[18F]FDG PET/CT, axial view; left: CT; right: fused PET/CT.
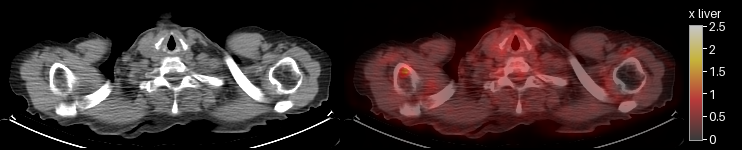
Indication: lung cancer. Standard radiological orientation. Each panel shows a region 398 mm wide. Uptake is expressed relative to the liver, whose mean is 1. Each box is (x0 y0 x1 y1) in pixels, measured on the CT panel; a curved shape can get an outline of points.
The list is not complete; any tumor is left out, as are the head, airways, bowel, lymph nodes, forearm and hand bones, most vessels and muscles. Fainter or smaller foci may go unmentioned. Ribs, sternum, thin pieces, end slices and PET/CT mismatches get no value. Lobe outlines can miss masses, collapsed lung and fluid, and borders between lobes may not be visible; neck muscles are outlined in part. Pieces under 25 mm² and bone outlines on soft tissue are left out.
The slice passes through the thoracic inlet.
Anatomy and uptake:
- Left deep back muscles: (180 90 200 110); mean uptake 0.4 times the liver's
- Right deep back muscles: (150 89 169 108); mean uptake 0.4 times the liver's
- Left clavicle: outline 229,61 251,84 262,91 262,98 255,98 243,89 235,78
- Right clavicle: (76 86 108 107)
- Left humerus: (269 57 301 93); mean uptake 0.2 times the liver's
- Right humerus: (50 63 76 97); mean uptake 0.6 times the liver's
- Left scapula: (276 100 291 111)
- Right scapula: (57 97 76 114)
- Vertebrae (parts of two levels): outline 173,58 178,59 186,68 191,68 185,71 186,76 184,77 182,71 165,72 163,77 169,86 160,84 151,76 145,76 146,73 158,69 167,59 and (182 77 200 87) and (146 80 159 91) and (173 84 183 91) and (172 102 176 112)
- Left rib: (192 73 221 85)